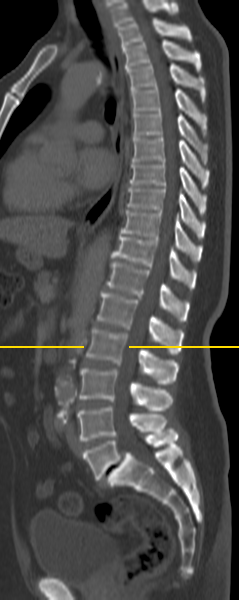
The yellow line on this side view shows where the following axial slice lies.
The slice is at L2.
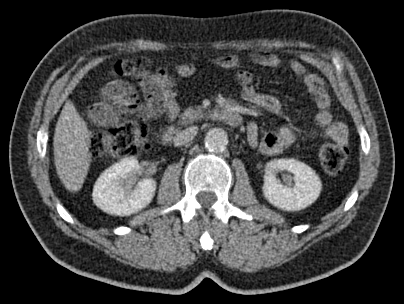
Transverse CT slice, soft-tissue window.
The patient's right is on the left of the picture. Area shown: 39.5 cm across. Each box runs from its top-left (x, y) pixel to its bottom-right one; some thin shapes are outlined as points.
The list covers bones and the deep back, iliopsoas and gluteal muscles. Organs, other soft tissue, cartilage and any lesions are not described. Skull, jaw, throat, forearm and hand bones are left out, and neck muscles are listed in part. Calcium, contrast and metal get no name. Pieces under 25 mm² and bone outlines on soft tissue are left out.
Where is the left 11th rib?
At (345, 190) to (356, 209).
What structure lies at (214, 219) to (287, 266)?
Left deep back muscles.
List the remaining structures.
Right deep back muscles: (120, 218) to (198, 266)
Right psoas: (159, 164) to (179, 202)
L2 vertebra: outline (200, 155) (214, 155) (224, 160) (231, 177) (227, 200) (251, 219) (234, 214) (227, 218) (227, 222) (221, 219) (221, 212) (212, 207) (218, 200) (213, 190) (200, 190) (194, 194) (199, 207) (188, 211) (188, 220) (183, 220) (176, 208) (163, 213) (185, 197) (186, 168)
Left 10th rib: (359, 127) to (369, 152)
Left 12th rib: (293, 224) to (307, 231)
Part of L1: (200, 234) to (211, 248)
Right 10th rib: (37, 132) to (47, 155)
Right 12th rib: (114, 227) to (129, 234)
Right 11th rib: (57, 204) to (72, 222)
Left psoas: (233, 161) to (255, 205)